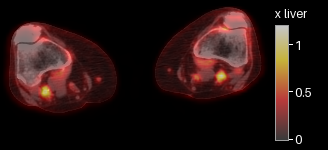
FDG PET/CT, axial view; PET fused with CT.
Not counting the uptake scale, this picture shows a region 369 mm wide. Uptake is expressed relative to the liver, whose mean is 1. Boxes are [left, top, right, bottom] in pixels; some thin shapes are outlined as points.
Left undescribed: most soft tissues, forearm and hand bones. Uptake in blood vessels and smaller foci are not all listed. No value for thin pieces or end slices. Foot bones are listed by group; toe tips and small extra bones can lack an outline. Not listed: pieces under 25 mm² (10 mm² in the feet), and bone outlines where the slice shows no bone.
At or near the knees.
The left femur is at [193, 27, 247, 67], mean uptake 0.1 times the liver's. Right femur, [17, 38, 70, 86], mean uptake 0.1 times the liver's. Left patella [223, 12, 247, 28]: mean uptake 0.3 times the liver's. Right patella [14, 25, 41, 43]: mean uptake 0.1 times the liver's.